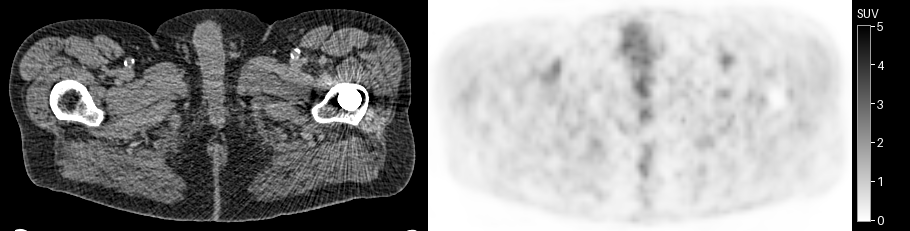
[18F]FDG PET/CT, transverse slice; left: CT; right: PET, darker meaning more uptake.
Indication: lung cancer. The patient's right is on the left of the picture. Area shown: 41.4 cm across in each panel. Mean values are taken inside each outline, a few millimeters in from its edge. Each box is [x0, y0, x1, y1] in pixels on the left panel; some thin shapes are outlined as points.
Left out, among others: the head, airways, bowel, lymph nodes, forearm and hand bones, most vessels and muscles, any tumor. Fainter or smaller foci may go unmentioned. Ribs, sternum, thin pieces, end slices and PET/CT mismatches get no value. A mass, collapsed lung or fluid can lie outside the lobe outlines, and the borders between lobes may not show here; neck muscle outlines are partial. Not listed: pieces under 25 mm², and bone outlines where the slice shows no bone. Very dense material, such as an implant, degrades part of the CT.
Upper thighs.
On this slice:
Left gluteus maximus: [253, 140, 379, 199]; SUVmean about 0.6
Right gluteus maximus: [59, 141, 181, 200]; SUVmean about 0.7
Left femur: [312, 81, 367, 125]; SUVmean about 0.5
Right femur: [49, 80, 102, 126]; SUVmean about 0.7